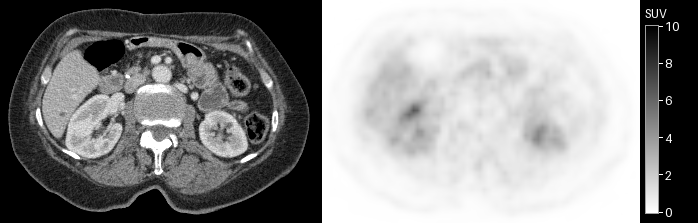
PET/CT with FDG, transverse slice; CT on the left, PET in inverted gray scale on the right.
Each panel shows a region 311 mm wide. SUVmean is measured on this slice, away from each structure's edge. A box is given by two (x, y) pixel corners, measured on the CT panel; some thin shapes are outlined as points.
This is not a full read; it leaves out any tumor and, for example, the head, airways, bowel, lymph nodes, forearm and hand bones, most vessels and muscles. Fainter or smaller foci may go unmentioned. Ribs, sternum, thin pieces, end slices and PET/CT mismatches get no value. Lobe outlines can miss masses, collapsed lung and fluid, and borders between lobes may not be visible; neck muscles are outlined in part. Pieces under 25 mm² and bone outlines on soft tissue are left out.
Abdomen.
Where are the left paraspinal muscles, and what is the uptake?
At (166, 147)-(225, 191); mean SUV 0.9.
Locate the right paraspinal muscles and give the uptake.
At (89, 147)-(151, 183); mean SUV 0.9.
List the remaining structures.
Stomach with its contents: (179, 43)-(200, 60)
Aorta: (152, 66)-(171, 82); mean SUV 2.1
Liver: (42, 50)-(98, 137); mean SUV 2.2
Right ribs: (36, 107)-(41, 125) and (62, 149)-(78, 157)
Left ribs: (272, 110)-(277, 129) and (243, 153)-(255, 162)
Right kidney: (65, 95)-(121, 157); mean SUV 3.1
Vertebrae (parts of two levels): (138, 84)-(171, 92) and (162, 121)-(177, 126) and (139, 132)-(149, 146) and (170, 135)-(177, 146) and outline (149, 136) (156, 143) (160, 143) (164, 139) (171, 141) (171, 145) (161, 152) (161, 171) (158, 174) (155, 172) (155, 153) (149, 146) (146, 146)
Left psoas muscle: (184, 109)-(192, 135)
IVC: (124, 73)-(145, 92)
Left kidney: (199, 110)-(246, 155); mean SUV 2.7
Right psoas muscle: (124, 104)-(134, 132)
On PET there is increased uptake at (211, 127)-(221, 142), in or next to the left kidney (SUV up to 4.7 here). Increased uptake in or close to the right kidney lies at (79, 104)-(98, 119); SUV up to 6.6 here.